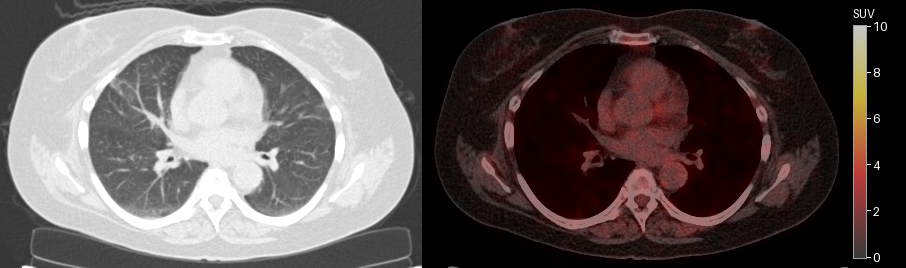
18F-FDG PET/CT, axial view (lung window); CT on the left, PET fused with CT on the right.
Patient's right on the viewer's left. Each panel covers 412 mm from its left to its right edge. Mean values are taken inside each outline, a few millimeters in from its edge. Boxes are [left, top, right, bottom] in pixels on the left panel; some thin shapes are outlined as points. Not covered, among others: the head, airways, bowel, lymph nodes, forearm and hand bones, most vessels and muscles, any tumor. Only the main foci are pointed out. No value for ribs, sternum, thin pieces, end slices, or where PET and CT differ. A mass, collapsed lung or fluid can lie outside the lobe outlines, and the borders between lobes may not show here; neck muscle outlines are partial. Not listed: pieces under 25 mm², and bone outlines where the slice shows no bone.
The slice passes through the chest.
Left lower lobe, [245, 135, 335, 215], SUVmean 0.6. Right lower lobe [89, 126, 207, 217]: SUVmean 0.7. Right middle lobe [89, 47, 201, 148]: SUVmean 0.6. Left upper lobe, [231, 46, 335, 151], SUVmean 0.6. The right upper lobe is at [140, 46, 191, 60]. Myocardium: [229, 87, 259, 118]. Left atrium [192, 127, 239, 157]: SUVmean 1.5. The right atrium is at [168, 87, 185, 126], SUVmean 1.4. The right ventricle is at [199, 59, 244, 98], SUVmean 1.4. The aorta is at [188, 92, 225, 125] and [234, 161, 261, 189], SUVmean 1.5. Left deep back muscles, [222, 213, 261, 235], SUVmean 1.1. The right deep back muscles are at [171, 215, 211, 237], SUVmean 1.1. Left scapula at [330, 164, 363, 200]. Right scapula: [56, 158, 83, 191]. Sternum: [190, 32, 226, 44]. Vertebrae (parts of two levels) at [209, 170, 230, 191] and [200, 172, 213, 206] and [222, 198, 230, 206] and [205, 206, 228, 229]. Right ribs: [97, 70, 114, 88] and [83, 96, 93, 111] and [79, 123, 87, 148] and outline 92,175 120,209 140,220 161,220 177,212 196,189 199,198 183,218 153,228 140,228 123,219 106,203. Left ribs at [311, 78, 328, 97] and [331, 107, 339, 120] and [336, 135, 342, 160] and outline 322,187 324,189 315,205 287,225 262,222 245,215 230,196 234,190 252,210 271,218 282,218 301,210.